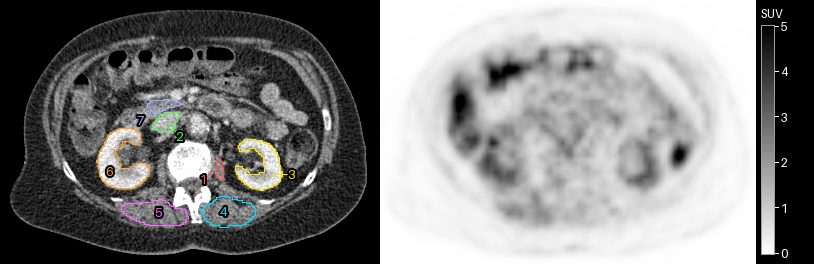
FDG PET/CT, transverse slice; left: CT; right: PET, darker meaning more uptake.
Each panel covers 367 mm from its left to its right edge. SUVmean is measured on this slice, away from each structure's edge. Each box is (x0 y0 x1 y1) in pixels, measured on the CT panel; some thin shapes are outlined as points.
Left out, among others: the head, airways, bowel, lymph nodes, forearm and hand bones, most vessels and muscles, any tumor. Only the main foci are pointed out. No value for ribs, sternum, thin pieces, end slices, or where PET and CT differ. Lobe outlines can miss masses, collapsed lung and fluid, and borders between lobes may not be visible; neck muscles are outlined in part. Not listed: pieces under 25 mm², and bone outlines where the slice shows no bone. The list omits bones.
Abdomen.
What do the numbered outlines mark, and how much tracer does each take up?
1: left psoas
2: inferior vena cava, SUVmean about 2.0
3: left kidney, SUVmean about 2.6
4: left deep back muscles, SUVmean about 0.9
5: right deep back muscles, SUVmean about 1.9
6: right kidney, SUVmean about 2.8
7: pancreas
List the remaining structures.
Aorta: (190 112 206 133); SUVmean about 2.0
Right psoas: (156 157 166 184)
There is increased uptake outside the named organs at (110 63 140 83), (74 92 88 122) and (294 147 304 161) (brightest of these: peak over SUV 5, where the scale ends).